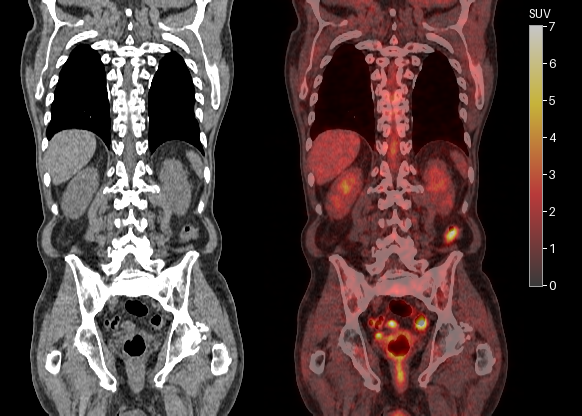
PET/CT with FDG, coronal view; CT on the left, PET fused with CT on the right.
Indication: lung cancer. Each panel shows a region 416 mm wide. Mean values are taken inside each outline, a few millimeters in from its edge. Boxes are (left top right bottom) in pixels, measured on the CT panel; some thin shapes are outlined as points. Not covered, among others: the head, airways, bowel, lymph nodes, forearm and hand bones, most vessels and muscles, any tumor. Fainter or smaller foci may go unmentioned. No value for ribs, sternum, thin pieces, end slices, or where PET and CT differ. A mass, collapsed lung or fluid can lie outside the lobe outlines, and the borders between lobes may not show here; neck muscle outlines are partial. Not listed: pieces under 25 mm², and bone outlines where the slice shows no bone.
The plane lies in the back part of the trunk.
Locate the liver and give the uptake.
At (45 129 95 185); mean SUV 2.0.
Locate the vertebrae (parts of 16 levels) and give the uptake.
At (126 9 130 16) and (128 22 131 29) and (125 36 133 44) and (106 41 150 57) and (112 58 124 66) and (132 58 143 66) and (132 69 136 85) and (117 71 122 87) and (116 90 139 106) and (116 107 141 121) and (132 122 140 136) and (118 124 126 136) and (118 142 122 155) and (135 142 141 153) and (116 161 126 185) and (134 161 144 185) and outline 118,180 120,180 125,191 128,189 136,191 139,188 139,180 142,180 147,186 156,186 158,190 157,192 156,190 153,192 140,190 138,193 139,207 130,200 124,207 120,207 120,201 123,198 122,192 119,190 117,192 104,192 104,187 114,186 and (114 199 119 209) and (141 199 146 209) and (123 210 141 229) and (141 217 146 229) and (114 219 119 226) and (117 229 142 248) and (111 236 150 259) and (140 251 162 273) and (103 255 119 274) and (116 266 147 278); mean SUV 1.4.
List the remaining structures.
Sacrum: (112 270 172 306) and (92 274 107 306); mean SUV 1.3
Right kidney: (60 167 98 218); mean SUV 2.2
Right iliac bone, acetabulum and ischium: outline 66,255 75,255 81,265 94,274 91,284 95,301 99,308 93,315 92,321 102,352 103,364 115,379 114,391 101,385 102,380 96,371 90,366 87,358 78,351 76,345 73,344 82,317 73,272 71,271 71,266 64,259; mean SUV 1.1
Left gluteus maximus: (203 382 223 413); mean SUV 0.8
Lower lobe of the right lung: (46 47 109 147); mean SUV 0.4
Left femur: (211 343 230 376); mean SUV 0.4
Left ribs: outline 163,34 177,37 183,41 188,53 175,42 163,38 and (153 43 166 51) and (147 56 155 65) and (186 60 197 72) and (139 69 151 80) and (194 79 201 89) and (138 84 142 95) and (196 94 202 104) and (140 99 144 111) and (197 109 201 121) and (140 118 144 128) and (200 133 206 147) and (142 141 146 151) and (145 165 150 173) and (205 169 209 183) and (198 202 203 213)
Right scapula: outline 43,0 54,0 54,10 59,21 73,22 74,24 81,23 77,27 72,27 69,23 63,23 51,37 47,65 41,79 42,93 37,98 35,94 39,81 38,77 45,66 49,41 55,29 54,21; mean SUV 0.9
Left paraspinal muscles: (142 202 161 239) and (132 13 149 44); mean SUV 0.9
Left kidney: (159 157 190 214); mean SUV 2.1
Left iliac bone, acetabulum and ischium: outline 188,251 197,251 199,254 193,262 190,272 186,310 191,321 194,324 203,326 204,331 201,332 199,340 193,345 194,353 182,357 173,364 164,375 161,385 157,387 153,379 155,373 165,366 167,343 174,319 172,311 164,308 168,294 172,289 173,277 170,268 178,266; mean SUV 1.0
Right gluteus minimus: (64 328 75 346)
Left gluteus minimus: outline 190,305 192,305 193,308 197,311 197,314 202,319 207,320 209,324 208,327 205,327 202,323 196,321 193,318 190,310 and (205 330 211 340)
Left scapula: outline 196,0 209,0 204,6 202,20 197,28 197,33 208,65 212,66 214,64 216,67 219,86 217,108 212,106 211,82 206,72 204,56 198,37 191,29 184,29 183,27 180,28 175,38 169,33 172,32 174,34 180,24 183,26 184,24 190,24 194,20 197,12; mean SUV 1.4
Lower lobe of the left lung: (149 52 202 153); mean SUV 0.4
Right femur: (45 350 59 374); mean SUV 0.5
Right paraspinal muscles: (107 15 126 42) and (100 206 120 237); mean SUV 1.0
Spleen: (186 150 202 177)
Right ribs: outline 92,30 93,32 96,32 96,35 81,38 77,42 73,42 65,50 65,47 71,37 78,36 84,32 91,32 and (92 41 105 48) and (101 54 109 63) and (56 56 65 66) and (107 69 115 80) and (49 77 56 87) and (107 84 116 98) and (45 94 52 106) and (112 99 116 111) and (45 112 49 123) and (113 118 117 130) and (42 139 46 149) and (112 141 116 153) and (109 167 113 175) and (43 174 48 186) and (51 204 56 214)
Right gluteus medius: (45 264 73 351); mean SUV 1.0
Right gluteus maximus: (45 377 68 409) and (41 317 49 338); mean SUV 0.8
Left gluteus medius: (192 264 227 342); mean SUV 0.9
Upper lobe of the right lung: (78 45 87 46)
There is also increased uptake at (182 229 191 239), (134 364 138 379) and (133 356 138 359) (brightest of these: SUV up to 6.9 here), outside the named organs. Uptake is also increased at (151 317 161 329), (124 320 131 327) and (112 334 117 338) (brightest of these: peak above the display maximum of SUV 7).